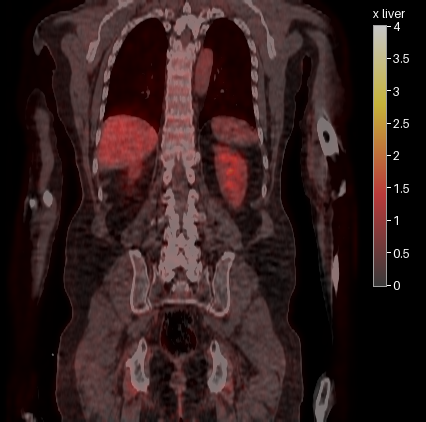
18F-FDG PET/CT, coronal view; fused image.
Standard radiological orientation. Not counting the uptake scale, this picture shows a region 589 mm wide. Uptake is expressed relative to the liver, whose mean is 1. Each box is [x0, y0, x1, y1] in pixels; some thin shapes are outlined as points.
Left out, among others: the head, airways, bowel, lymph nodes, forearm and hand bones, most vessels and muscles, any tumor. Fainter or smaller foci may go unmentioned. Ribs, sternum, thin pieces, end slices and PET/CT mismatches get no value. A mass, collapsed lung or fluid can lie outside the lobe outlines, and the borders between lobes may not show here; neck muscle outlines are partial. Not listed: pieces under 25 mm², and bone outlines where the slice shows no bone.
The plane lies in the back part of the trunk.
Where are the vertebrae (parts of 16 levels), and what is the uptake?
At [183, 3, 190, 12] and [165, 9, 173, 18] and [176, 9, 209, 24] and [174, 25, 183, 33] and [191, 25, 198, 40] and [171, 41, 194, 58] and [169, 56, 191, 71] and [167, 72, 190, 83] and [166, 84, 190, 99] and [166, 100, 192, 115] and [163, 116, 193, 130] and [161, 131, 193, 149] and [161, 150, 194, 168] and [163, 169, 171, 183] and [186, 169, 193, 180] and [162, 191, 173, 202] and [188, 191, 197, 202] and [183, 203, 205, 233] and [159, 206, 178, 237] and [163, 225, 198, 258] and [161, 247, 200, 271]; mean uptake 0.5 times the liver's.
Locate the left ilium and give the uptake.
At [210, 253, 234, 315]; mean uptake 0.2 times the liver's.
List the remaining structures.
Left lower lobe: [199, 41, 255, 127]; mean uptake 0.3 times the liver's
Right ribs: [147, 9, 162, 18] and [122, 19, 140, 33] and [164, 22, 170, 30] and [169, 38, 174, 46] and [113, 41, 121, 52] and [167, 50, 169, 55] and [108, 56, 114, 65] and [104, 72, 109, 80] and [103, 88, 107, 99] and [100, 106, 104, 118] and [96, 131, 99, 146] and [93, 159, 96, 171] and [98, 188, 101, 199]
Right ilium: [129, 250, 149, 312]; mean uptake 0.3 times the liver's
Right gluteus maximus: [76, 294, 118, 421]; mean uptake 0.3 times the liver's
Left hip bone: [207, 341, 226, 393]; mean uptake 0.2 times the liver's
Left upper lobe: [206, 19, 250, 80]; mean uptake 0.3 times the liver's
Sacrum: [147, 263, 212, 308]; mean uptake 0.3 times the liver's
Right lower lobe: [104, 44, 167, 130]; mean uptake 0.4 times the liver's
Aorta: [194, 47, 213, 96]; mean uptake 0.7 times the liver's
Right gluteus medius: [103, 256, 131, 315]; mean uptake 0.3 times the liver's
Left ribs: [210, 9, 223, 18] and [235, 19, 248, 33] and [201, 25, 207, 30] and [248, 41, 254, 52] and [196, 41, 199, 49] and [251, 56, 257, 68] and [251, 72, 256, 80] and [252, 88, 256, 99] and [254, 106, 258, 118] and [258, 128, 262, 143] and [196, 153, 199, 162] and [263, 156, 267, 168] and [262, 184, 266, 196]
Right upper lobe: [114, 19, 167, 68]; mean uptake 0.3 times the liver's
Right deep back muscles: [161, 0, 182, 15] and [150, 244, 154, 246]; mean uptake 0.3 times the liver's
Left scapula: outline 244,0 252,0 252,5 256,6 261,13 264,24 273,41 275,55 272,58 268,52 267,31 262,24 262,19 259,13 255,12 255,9 251,8
Left humerus: [317, 119, 336, 155]; mean uptake 0.1 times the liver's
Right hip bone: [126, 338, 148, 390]; mean uptake 0.2 times the liver's
Liver: [98, 116, 157, 171]; here 1.1 times the whole liver's mean
Right kidney: [128, 166, 140, 183]
Left gluteus maximus: [235, 300, 283, 421]; mean uptake 0.2 times the liver's
Left deep back muscles: [190, 0, 209, 15] and [203, 241, 213, 246]; mean uptake 0.3 times the liver's
Spleen: [211, 116, 256, 146]; mean uptake 0.6 times the liver's
Left kidney: [214, 147, 247, 208]; mean uptake 1.1 times the liver's
Left gluteus medius: [231, 263, 257, 321]; mean uptake 0.2 times the liver's
Right scapula: outline 117,0 132,0 132,2 123,5 122,8 118,9 118,12 114,12 110,18 105,19 99,28 99,43 97,44 94,58 92,62 88,62 89,44 97,40 100,22 103,21 107,13 111,12 111,9 117,8
Right humerus: [43, 191, 51, 205]